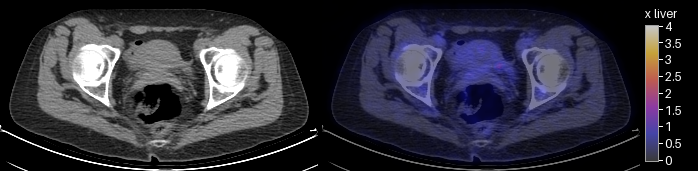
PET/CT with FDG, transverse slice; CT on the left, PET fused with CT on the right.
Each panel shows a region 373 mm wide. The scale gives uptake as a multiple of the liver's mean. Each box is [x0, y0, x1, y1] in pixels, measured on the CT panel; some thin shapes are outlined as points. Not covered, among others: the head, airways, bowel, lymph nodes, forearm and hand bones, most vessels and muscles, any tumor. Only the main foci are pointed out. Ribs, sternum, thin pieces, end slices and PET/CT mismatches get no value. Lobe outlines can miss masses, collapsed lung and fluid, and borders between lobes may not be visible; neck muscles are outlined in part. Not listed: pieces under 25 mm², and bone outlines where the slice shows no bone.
Pelvic level.
Left external iliac or femoral artery: [205, 38, 209, 42]. The right external iliac or femoral artery is at [110, 36, 116, 40]. Left external iliac or femoral vein: [194, 39, 206, 51]. Right external iliac or femoral vein: [114, 38, 122, 46]. Left gluteus maximus, outline 277,92 281,107 273,119 187,144 181,143 180,139 185,132 217,117 252,107, mean uptake 0.2 times the liver's. The right gluteus maximus is at outline 43,80 67,100 130,131 136,137 136,143 129,143 46,111 38,97, mean uptake 0.3 times the liver's. The left gluteus medius is at [255, 57, 277, 100], mean uptake 0.3 times the liver's. Right gluteus medius, [40, 40, 59, 87], mean uptake 0.3 times the liver's. Left gluteus minimus at [247, 51, 263, 93]. The right gluteus minimus is at [59, 42, 73, 83]. Left iliopsoas, [211, 28, 249, 48], mean uptake 0.3 times the liver's. Right iliopsoas, [75, 21, 108, 44], mean uptake 0.3 times the liver's. Left hip bone around the acetabulum [200, 47, 242, 109]: mean uptake 0.4 times the liver's. Right hip bone around the acetabulum [76, 45, 119, 105]: mean uptake 0.5 times the liver's. Coccyx or lowest sacrum: [152, 140, 166, 144]. Left femur, [215, 54, 247, 86], mean uptake 0.1 times the liver's. Right femur [73, 50, 104, 80]: mean uptake 0.2 times the liver's.